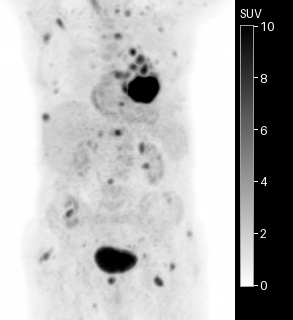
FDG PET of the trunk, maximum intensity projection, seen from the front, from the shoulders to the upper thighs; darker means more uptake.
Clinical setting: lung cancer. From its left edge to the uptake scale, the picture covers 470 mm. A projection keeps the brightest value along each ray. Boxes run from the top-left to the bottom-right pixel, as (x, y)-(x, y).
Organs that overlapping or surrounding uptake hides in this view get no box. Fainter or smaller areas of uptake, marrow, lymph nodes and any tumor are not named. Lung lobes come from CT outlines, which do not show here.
[{"structure": "liver", "location": "(42, 102)-(136, 176)", "uptake": "projected value about SUV 2.0"}, {"structure": "spleen", "location": "(141, 115)-(185, 167)", "uptake": "projected value about SUV 1.9"}, {"structure": "left kidney", "location": "(138, 134)-(166, 188)", "uptake": "peak SUV 6.1 in this picture"}, {"structure": "right kidney", "location": "(64, 130)-(104, 180)", "uptake": "peak SUV 4.3 in this picture"}]
An area of increased uptake lies in the chest, left of the midline, covering (99, 50)-(162, 104); peak above SUV 10, the top of the scale. Focal uptake over the spine, at (111, 128)-(122, 137): peak SUV 8.6 in this picture. Focal uptake over the right hip bone, at (106, 275)-(115, 284): peak SUV 7.6 in this picture. Focal uptake in the chest, left of the midline, at (112, 32)-(123, 39): peak SUV 6.7 in this picture. Focal uptake in the chest, right of the midline, at (41, 112)-(49, 120): peak SUV 6.7 in this picture. A focus of increased uptake lies over the left adrenal gland, at (137, 142)-(145, 152); peak SUV 6.7 in this picture.
Further areas of uptake project over the abdomen or pelvis at (93, 244)-(137, 275), (153, 275)-(163, 287) and (64, 208)-(73, 218); brightest of these: peak above SUV 10, the top of the scale.